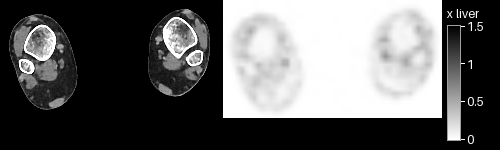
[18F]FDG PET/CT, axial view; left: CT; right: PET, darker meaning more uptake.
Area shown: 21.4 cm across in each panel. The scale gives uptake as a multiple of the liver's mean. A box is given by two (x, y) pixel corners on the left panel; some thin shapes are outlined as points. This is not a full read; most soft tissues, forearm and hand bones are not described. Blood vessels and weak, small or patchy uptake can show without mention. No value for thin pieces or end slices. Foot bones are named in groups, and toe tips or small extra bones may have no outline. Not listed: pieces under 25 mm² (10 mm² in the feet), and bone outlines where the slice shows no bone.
Lower legs.
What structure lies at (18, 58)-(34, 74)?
Right fibula.
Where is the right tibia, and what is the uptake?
At (24, 24)-(56, 62); about 0.1 x liver.
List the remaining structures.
Left fibula: (187, 49)-(203, 66)
Left tibia: (163, 17)-(197, 60); about 0.1 x liver